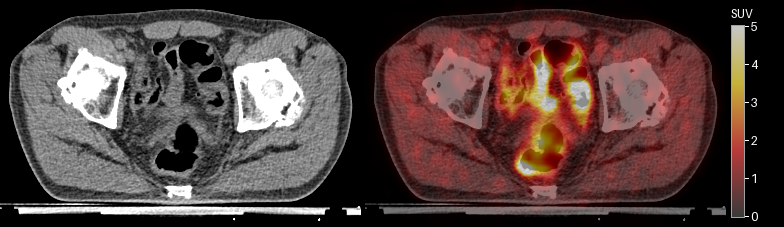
PET/CT with FDG, transverse slice; CT on the left, PET fused with CT on the right.
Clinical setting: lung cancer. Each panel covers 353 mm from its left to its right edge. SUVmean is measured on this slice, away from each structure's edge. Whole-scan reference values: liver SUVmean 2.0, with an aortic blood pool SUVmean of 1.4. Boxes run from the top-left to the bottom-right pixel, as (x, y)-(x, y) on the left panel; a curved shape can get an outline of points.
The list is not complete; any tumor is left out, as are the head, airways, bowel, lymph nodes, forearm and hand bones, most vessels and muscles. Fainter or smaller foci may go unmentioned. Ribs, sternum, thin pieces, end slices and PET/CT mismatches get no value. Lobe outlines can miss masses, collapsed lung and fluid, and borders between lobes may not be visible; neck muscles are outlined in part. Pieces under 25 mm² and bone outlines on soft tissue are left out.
Pelvic level.
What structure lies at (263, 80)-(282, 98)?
Left femur.
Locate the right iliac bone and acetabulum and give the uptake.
At (61, 49)-(125, 128); mean SUV 0.5.
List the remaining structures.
Left iliopsoas muscle: (241, 32)-(300, 60); mean SUV 0.9
Right gluteus maximus: outline (27, 107) (56, 140) (83, 154) (132, 170) (148, 183) (148, 188) (145, 191) (113, 191) (56, 180) (36, 153) (27, 126); mean SUV 0.8
Right gluteus medius: (21, 60)-(68, 134); mean SUV 1.1
Sacrum: (167, 186)-(191, 197)
Right iliopsoas muscle: (63, 29)-(120, 62); mean SUV 1.0
Left external iliac vein: (224, 49)-(237, 63)
Right external iliac or femoral vein: (124, 49)-(134, 62)
Left gluteus minimus: (297, 60)-(316, 116); mean SUV 1.0
Left gluteus maximus: outline (330, 117) (334, 118) (336, 126) (334, 140) (325, 159) (308, 176) (285, 185) (229, 193) (213, 188) (213, 181) (230, 167) (264, 155) (296, 149); mean SUV 0.8
Left external iliac or femoral artery: (232, 41)-(245, 52)
Right external iliac or femoral artery: (115, 38)-(126, 48)
Left gluteus medius: (300, 61)-(336, 137); mean SUV 0.9
Right gluteus minimus: outline (49, 57) (57, 61) (63, 96) (77, 107) (80, 117) (56, 102) (46, 77); mean SUV 1.0
Left iliac bone and acetabulum: (233, 58)-(302, 131); mean SUV 0.6
Further areas of uptake in the abdomen or pelvis: (167, 60)-(191, 110), (204, 80)-(224, 110), (152, 160)-(170, 174), (171, 136)-(178, 147) and (204, 60)-(210, 70); highest among them: peak above the display maximum of SUV 5.